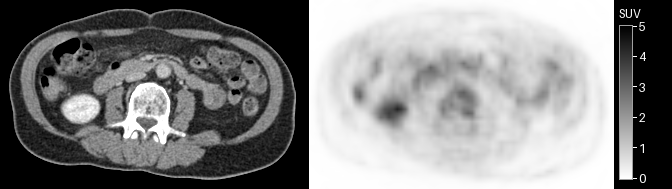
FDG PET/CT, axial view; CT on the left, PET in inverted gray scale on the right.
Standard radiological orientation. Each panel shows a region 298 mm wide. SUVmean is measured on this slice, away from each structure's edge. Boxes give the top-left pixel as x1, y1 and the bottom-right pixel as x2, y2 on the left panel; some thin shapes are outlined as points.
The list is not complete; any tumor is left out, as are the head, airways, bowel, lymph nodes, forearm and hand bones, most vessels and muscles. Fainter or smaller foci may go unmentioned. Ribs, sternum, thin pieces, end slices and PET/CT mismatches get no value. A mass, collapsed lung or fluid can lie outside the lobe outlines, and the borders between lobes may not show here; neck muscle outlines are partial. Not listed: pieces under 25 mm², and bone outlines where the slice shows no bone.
Abdominal level.
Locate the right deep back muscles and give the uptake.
At x1=84 y1=132 x2=138 y2=163; SUVmean 0.7.
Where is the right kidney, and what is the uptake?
At x1=62 y1=95 x2=100 y2=123; SUVmean 3.1.
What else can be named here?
Right psoas: x1=105 y1=88 x2=121 y2=120; SUVmean 1.2
Inferior vena cava: x1=125 y1=72 x2=144 y2=81
Left deep back muscles: x1=147 y1=139 x2=198 y2=168; SUVmean 0.8
Vertebra: x1=111 y1=82 x2=184 y2=143; SUVmean 2.2
Left psoas: x1=175 y1=90 x2=194 y2=127; SUVmean 0.9
Aorta: x1=156 y1=64 x2=170 y2=77